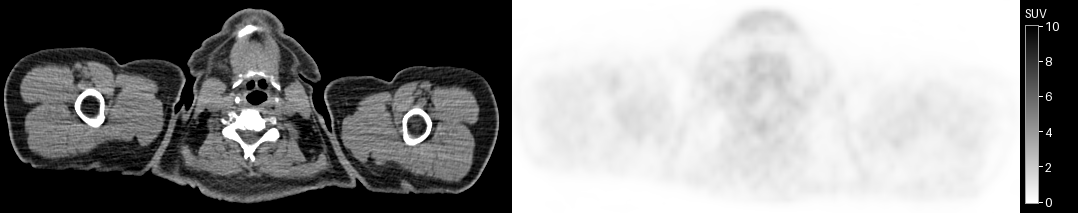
FDG PET/CT, axial slice; CT on the left, PET in inverted gray scale on the right.
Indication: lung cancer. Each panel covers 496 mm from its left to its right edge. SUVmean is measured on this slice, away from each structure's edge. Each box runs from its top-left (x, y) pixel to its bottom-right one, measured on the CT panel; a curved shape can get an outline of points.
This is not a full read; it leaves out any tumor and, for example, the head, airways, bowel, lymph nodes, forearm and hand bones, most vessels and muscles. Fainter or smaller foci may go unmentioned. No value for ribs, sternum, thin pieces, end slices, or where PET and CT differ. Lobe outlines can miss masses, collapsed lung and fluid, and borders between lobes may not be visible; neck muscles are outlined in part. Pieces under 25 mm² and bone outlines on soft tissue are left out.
The slice passes through the middle of the neck.
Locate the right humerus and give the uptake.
At (75, 89) to (104, 127); SUVmean 0.6.
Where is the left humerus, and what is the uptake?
At (403, 108) to (431, 145); SUVmean 0.8.
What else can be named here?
Left deep back muscles (part): (257, 148) to (276, 167); SUVmean 1.1
Cervical vertebrae (parts of two levels): outline (248, 109) (256, 111) (261, 118) (273, 117) (276, 120) (274, 124) (264, 120) (260, 130) (234, 129) (246, 145) (254, 145) (264, 134) (277, 137) (260, 142) (251, 152) (253, 160) (250, 156) (244, 157) (244, 149) (237, 140) (223, 134) (223, 129) (229, 125) (221, 120) (228, 121) (229, 112) (239, 115) and (266, 129) to (277, 136); SUVmean 1.7